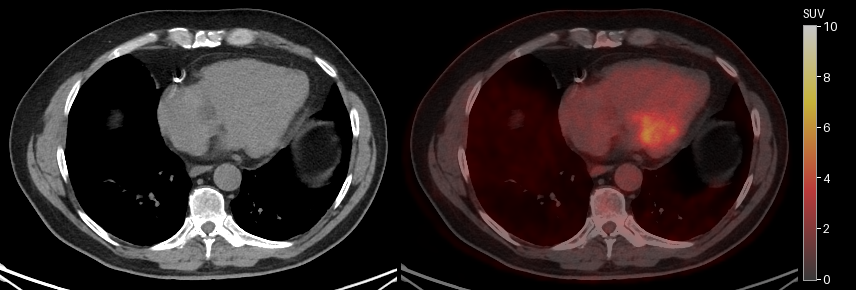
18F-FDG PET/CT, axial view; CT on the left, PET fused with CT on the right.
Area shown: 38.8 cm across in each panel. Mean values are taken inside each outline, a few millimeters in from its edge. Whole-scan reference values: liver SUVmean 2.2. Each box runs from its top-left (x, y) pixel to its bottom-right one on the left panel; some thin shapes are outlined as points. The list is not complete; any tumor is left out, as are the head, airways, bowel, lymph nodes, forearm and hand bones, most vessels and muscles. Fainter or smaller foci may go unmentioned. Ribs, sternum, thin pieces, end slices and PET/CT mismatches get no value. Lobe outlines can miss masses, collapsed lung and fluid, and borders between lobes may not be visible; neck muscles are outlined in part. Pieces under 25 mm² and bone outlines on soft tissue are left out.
Thoracic level.
[{"structure": "lower lobe of the left lung", "location": "(232, 126) to (352, 240)", "uptake": "mean SUV 0.7, well below the liver"}, {"structure": "lower lobe of the right lung", "location": "(65, 126) to (191, 245)", "uptake": "mean SUV 0.9, below the liver"}, {"structure": "middle lobe of the right lung", "location": "(67, 55) to (158, 145)", "uptake": "mean SUV 0.8, well below the liver"}, {"structure": "upper lobe of the left lung", "location": "(319, 86) to (351, 126)"}, {"structure": "heart muscle", "location": "outline (285, 70) (306, 75) (309, 81) (306, 101) (273, 149) (250, 155) (244, 148) (261, 143) (271, 134) (301, 94) (303, 80) (297, 76) (281, 80) (249, 108) (233, 117) (226, 128) (219, 115) (251, 88)", "uptake": "mean SUV 1.9, similar to the liver"}, {"structure": "left atrium", "location": "(219, 134) to (239, 149)"}, {"structure": "right atrium", "location": "(155, 82) to (215, 149)", "uptake": "mean SUV 1.5, below the liver"}, {"structure": "left ventricle", "location": "(227, 77) to (303, 147)", "uptake": "mean SUV 3.1, above the liver"}, {"structure": "right ventricle", "location": "(193, 58) to (283, 116)", "uptake": "mean SUV 1.5, below the liver"}, {"structure": "aorta", "location": "(213, 163) to (241, 191)", "uptake": "mean SUV 1.6, below the liver"}, {"structure": "IVC", "location": "(185, 144) to (204, 154)"}, {"structure": "left paraspinal muscles", "location": "(212, 241) to (262, 263)", "uptake": "mean SUV 0.6"}, {"structure": "right paraspinal muscles", "location": "(162, 241) to (203, 264)", "uptake": "mean SUV 0.6"}, {"structure": "sternum", "location": "(191, 32) to (220, 47)"}, {"structure": "vertebrae (parts of two levels)", "location": "(189, 188) to (237, 246) and (204, 239) to (213, 254)", "uptake": "mean SUV 1.3"}, {"structure": "right ribs", "location": "(108, 49) to (118, 59) and (64, 83) to (78, 115) and (58, 150) to (67, 181) and (81, 214) to (117, 245) and outline (187, 218) (191, 220) (192, 225) (177, 245) (160, 249) (154, 248) (174, 236)"}, {"structure": "left ribs", "location": "(317, 58) to (335, 77) and (350, 110) to (358, 136) and (334, 177) to (350, 208) and outline (227, 216) (251, 235) (289, 244) (265, 247) (243, 243) (225, 225)"}]